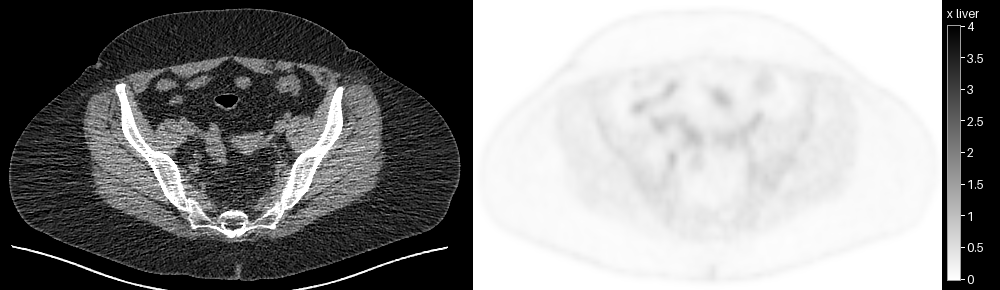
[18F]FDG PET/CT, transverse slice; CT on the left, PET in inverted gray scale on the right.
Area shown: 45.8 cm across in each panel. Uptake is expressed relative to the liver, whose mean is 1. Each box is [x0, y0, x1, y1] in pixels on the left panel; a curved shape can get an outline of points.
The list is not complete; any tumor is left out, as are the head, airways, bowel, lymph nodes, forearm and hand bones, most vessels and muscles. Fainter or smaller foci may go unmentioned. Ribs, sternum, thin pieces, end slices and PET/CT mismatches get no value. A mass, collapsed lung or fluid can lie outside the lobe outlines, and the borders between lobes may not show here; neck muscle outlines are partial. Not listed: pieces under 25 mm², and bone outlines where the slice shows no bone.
Pelvis.
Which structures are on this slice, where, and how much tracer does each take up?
| Structure | Location | Uptake |
|---|---|---|
| left external iliac artery | [285, 112, 290, 117] | - |
| right external iliac artery | [180, 117, 187, 124] | - |
| left external iliac vein | [274, 118, 284, 133] | - |
| right external iliac vein | [185, 121, 194, 134] | - |
| left gluteus maximus | outline 369,165 374,165 376,176 367,190 291,233 278,231 278,225 304,211 320,195 | mean uptake 0.3 times the liver's |
| right gluteus maximus | outline 94,171 104,172 134,194 182,218 191,233 187,236 174,233 112,204 95,187 | mean uptake 0.2 times the liver's |
| left gluteus medius | outline 365,91 373,97 378,109 378,147 370,159 330,184 317,188 320,172 359,125 357,111 360,94 | mean uptake 0.3 times the liver's |
| right gluteus medius | outline 92,103 100,106 105,130 114,144 154,178 159,194 154,196 138,190 95,162 85,134 86,109 | mean uptake 0.3 times the liver's |
| left gluteus minimus | [329, 89, 359, 153] | mean uptake 0.2 times the liver's |
| right gluteus minimus | outline 108,97 116,101 120,130 140,159 132,156 112,137 106,119 | mean uptake 0.2 times the liver's |
| left iliopsoas | [283, 85, 336, 151] | mean uptake 0.3 times the liver's |
| right iliopsoas | [132, 105, 185, 153] | mean uptake 0.3 times the liver's |
| left ilium | outline 339,86 344,88 341,130 314,169 307,191 293,207 283,211 280,202 292,165 322,136 | mean uptake 0.5 times the liver's |
| right ilium | outline 120,83 125,85 125,96 140,136 152,149 168,155 176,165 188,198 185,210 169,201 148,160 123,133 120,100 115,91 115,86 | mean uptake 0.5 times the liver's |
| sacrum | [186, 198, 282, 237] | mean uptake 0.4 times the liver's |